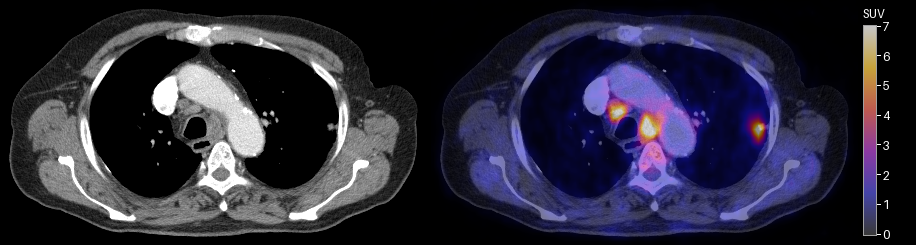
[18F]FDG PET/CT, axial view; CT on the left, PET fused with CT on the right.
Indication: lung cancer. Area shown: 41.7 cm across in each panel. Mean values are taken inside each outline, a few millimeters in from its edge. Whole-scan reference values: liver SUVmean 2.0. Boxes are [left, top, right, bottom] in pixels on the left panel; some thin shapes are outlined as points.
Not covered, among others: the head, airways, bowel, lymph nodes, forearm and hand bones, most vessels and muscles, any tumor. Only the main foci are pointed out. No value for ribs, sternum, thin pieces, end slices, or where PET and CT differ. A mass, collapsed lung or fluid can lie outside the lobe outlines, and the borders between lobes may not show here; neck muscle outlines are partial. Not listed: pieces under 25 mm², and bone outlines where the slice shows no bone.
Thoracic level.
Outlined structures:
- Left lower lobe: [246, 141, 331, 187]; SUVmean about 0.7, well below the liver
- Left upper lobe: [213, 45, 337, 150]; SUVmean about 0.6, well below the liver
- Right upper lobe: [90, 37, 200, 195]; SUVmean about 0.5, well below the liver
- Aorta: [179, 65, 263, 156]; SUVmean about 1.5, below the liver
- Left deep back muscles: [227, 187, 257, 209]; SUVmean about 0.8
- Right deep back muscles: [181, 188, 217, 210]; SUVmean about 0.8
- Left scapula: outline 360,159 367,161 367,165 356,172 348,187 316,211 315,218 290,217 292,212 302,212 316,206 344,187 352,177 354,163
- Right scapula: outline 61,156 71,157 74,176 87,195 90,194 94,200 134,218 112,218 107,209 91,199 88,200 76,185 70,168 59,161
- Sternum: [186, 26, 213, 44]
- Vertebrae (parts of two levels): outline 219,142 228,145 234,157 235,175 246,179 251,184 249,186 236,183 221,193 208,184 196,184 209,173 207,161 and [221, 201, 226, 209]; SUVmean about 2.8
- Right ribs: [90, 61, 112, 93] and outline 84,117 88,125 89,140 91,141 95,163 103,175 93,166 82,143 81,121 and [200, 163, 204, 172]
- Left ribs: [256, 37, 280, 49] and [313, 64, 335, 87] and [333, 104, 346, 156]
Focal uptake in the chest, near the midline, next to the aorta and the spine, at [207, 113, 229, 145]: peak over SUV 7, where the scale ends. A focus of increased uptake lies in the left lung field, in or next to the left upper lobe, at [317, 116, 334, 143]; peak over SUV 7, where the scale ends. Focal uptake in the chest, right of the midline, next to the aorta, at [175, 99, 197, 123]: peak over SUV 7, where the scale ends.